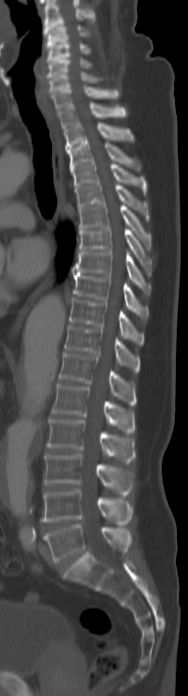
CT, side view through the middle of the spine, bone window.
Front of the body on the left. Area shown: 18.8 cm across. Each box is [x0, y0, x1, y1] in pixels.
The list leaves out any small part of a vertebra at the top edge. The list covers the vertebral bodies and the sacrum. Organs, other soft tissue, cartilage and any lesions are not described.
The vertebral bodies shown are:
C2: [44, 0, 63, 32] (cut by the top edge)
C3: [47, 27, 66, 42]
C4: [49, 43, 68, 59]
C5: [49, 60, 68, 74]
C6: [50, 75, 69, 89]
C7: [53, 90, 70, 107]
T1: [59, 109, 77, 125]
T2: [66, 127, 85, 143]
T3: [70, 144, 91, 163]
T4: [72, 165, 97, 183]
T5: [76, 186, 102, 206]
T6: [78, 206, 108, 227]
T7: [80, 230, 111, 248]
T8: [75, 252, 111, 272]
T9: [75, 276, 110, 299]
T10: [71, 300, 107, 326]
T11: [66, 328, 100, 353]
T12: [61, 355, 96, 383]
L1: [53, 387, 88, 413]
L2: [49, 420, 84, 446]
L3: [46, 456, 80, 482]
L4: [44, 490, 80, 521]
L5: [47, 525, 84, 559]
Sacrum and coccyx: [62, 552, 163, 683]